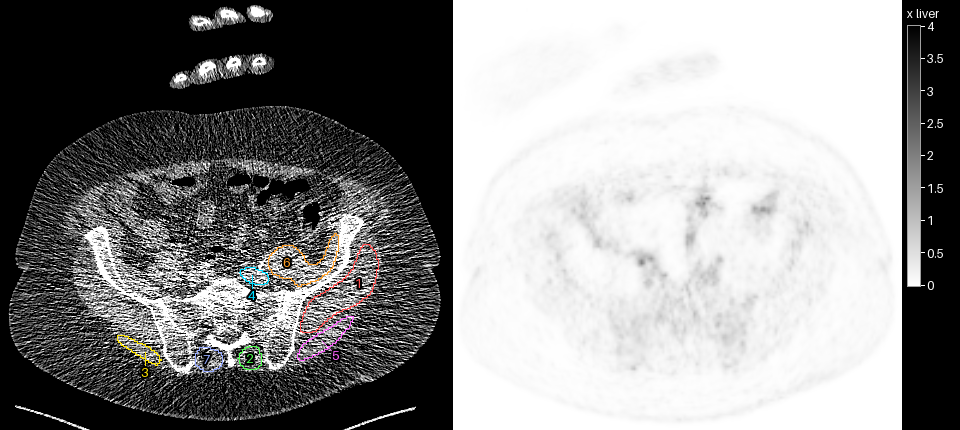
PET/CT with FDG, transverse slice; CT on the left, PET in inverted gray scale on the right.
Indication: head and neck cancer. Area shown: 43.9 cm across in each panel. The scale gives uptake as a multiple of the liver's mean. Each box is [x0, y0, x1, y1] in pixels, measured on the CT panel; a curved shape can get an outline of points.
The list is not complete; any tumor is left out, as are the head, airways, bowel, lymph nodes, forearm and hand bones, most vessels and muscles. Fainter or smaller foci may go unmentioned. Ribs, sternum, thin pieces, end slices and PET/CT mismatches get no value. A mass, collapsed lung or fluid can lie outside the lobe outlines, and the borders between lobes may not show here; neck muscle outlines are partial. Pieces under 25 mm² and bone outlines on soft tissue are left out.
Pelvis.
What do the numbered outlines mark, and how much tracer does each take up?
1: left gluteus medius, about 0.2 x liver
2: left paraspinal muscles, about 0.2 x liver
3: right gluteus maximus, about 0.2 x liver
4: left iliac vein, about 0.8 x liver
5: left gluteus maximus, about 0.2 x liver
6: left iliopsoas muscle, about 0.2 x liver
7: right paraspinal muscles, about 0.2 x liver
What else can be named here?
Left iliac artery: [259, 255, 268, 268]
Right iliac artery: [197, 262, 208, 271]
Right iliac vein: [186, 270, 201, 286]
Right gluteus medius: [74, 270, 157, 342]; about 0.2 x liver
Right iliopsoas muscle: [114, 252, 182, 295]; about 0.1 x liver
Left iliac bone: outline 342,215 355,216 363,223 352,242 350,260 335,278 303,300 293,349 282,366 270,369 266,347 270,330 282,310 285,293 306,289 332,269 339,250; about 0.5 x liver
Right iliac bone: outline 99,226 106,229 119,278 130,289 149,299 161,298 165,310 182,332 192,360 187,372 175,370 164,355 162,338 151,311 113,288 98,273 85,235; about 0.4 x liver
Sacrum: [163, 278, 282, 337] and outline 243,332 249,334 250,340 230,350 233,359 231,365 228,364 228,352 225,349 206,343 206,337 213,335 223,344 230,344; about 0.4 x liver